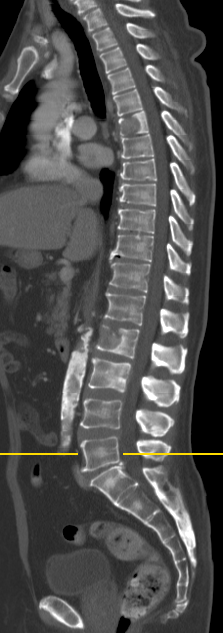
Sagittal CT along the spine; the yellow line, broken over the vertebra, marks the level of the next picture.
Level: L5.
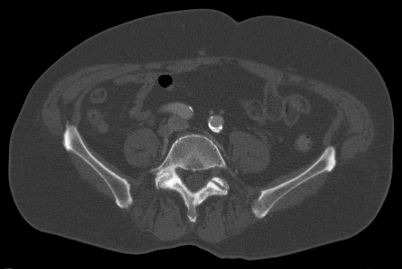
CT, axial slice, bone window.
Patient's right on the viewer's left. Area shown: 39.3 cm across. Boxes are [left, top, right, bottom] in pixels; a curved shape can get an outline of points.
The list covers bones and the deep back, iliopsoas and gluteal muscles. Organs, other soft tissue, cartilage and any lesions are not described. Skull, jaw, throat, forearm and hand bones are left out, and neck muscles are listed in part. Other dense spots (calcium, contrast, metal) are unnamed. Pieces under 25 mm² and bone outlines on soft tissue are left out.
Structures:
L5: [152, 135, 225, 174] and outline 173,174 192,194 209,181 226,194 212,194 196,203 195,219 190,220 183,197 177,191 160,186
Left iliac bone: outline 330,144 336,152 336,165 331,171 323,171 295,186 276,200 265,216 255,217 252,206 261,191 305,171
Right iliac bone: outline 67,123 74,124 86,148 104,166 128,181 132,198 128,208 119,207 106,181 82,157 63,145
Left paraspinal muscles: [201, 201, 246, 240]
Right paraspinal muscles: [135, 191, 185, 237]
Left gluteus medius: [275, 175, 326, 210]
Right gluteus medius: [70, 157, 109, 197]
Left psoas muscle: [230, 132, 266, 171]
Right psoas muscle: [124, 129, 159, 165]